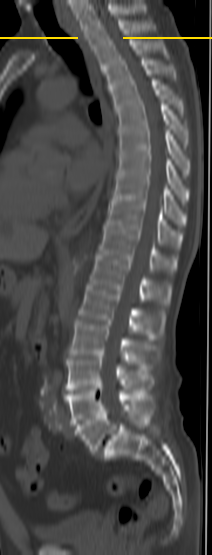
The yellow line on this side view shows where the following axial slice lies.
The slice is at T2.
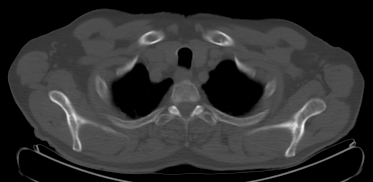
Transverse CT slice, bone window.
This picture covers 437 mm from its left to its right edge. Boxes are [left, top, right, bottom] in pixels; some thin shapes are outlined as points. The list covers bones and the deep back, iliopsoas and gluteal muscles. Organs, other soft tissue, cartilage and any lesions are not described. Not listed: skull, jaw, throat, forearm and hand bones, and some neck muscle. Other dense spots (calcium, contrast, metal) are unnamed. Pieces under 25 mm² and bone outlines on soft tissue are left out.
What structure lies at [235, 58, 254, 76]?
Left 1st rib.
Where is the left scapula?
Outline 312,98 321,99 325,108 305,121 304,134 293,155 285,155 291,141 291,134 286,129 274,127 271,130 247,134 249,131 285,121.
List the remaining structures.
Right 1st rib: [117, 57, 136, 75]
Left 2nd rib: [264, 81, 274, 97]
Left deep back muscles: [191, 120, 218, 144]
Left clavicle: [206, 31, 235, 46]
Right 3rd rib: outline 158,109 161,109 161,111 154,120 137,127 120,126 113,120 113,118 117,118 123,121 135,121 152,114
Right clavicle: [137, 31, 163, 47]
Right scapula: outline 52,90 66,94 80,114 121,134 85,124 78,135 81,149 75,150 65,112 49,98 48,94
Left 3rd rib: outline 207,105 235,118 252,117 267,111 256,122 236,125 217,119 206,107
T2 vertebra: [171, 81, 198, 101]
Right 2nd rib: [97, 77, 107, 99]
Part of T3: [191, 105, 215, 124] and [156, 106, 179, 125]
Right deep back muscles: [152, 120, 182, 145]